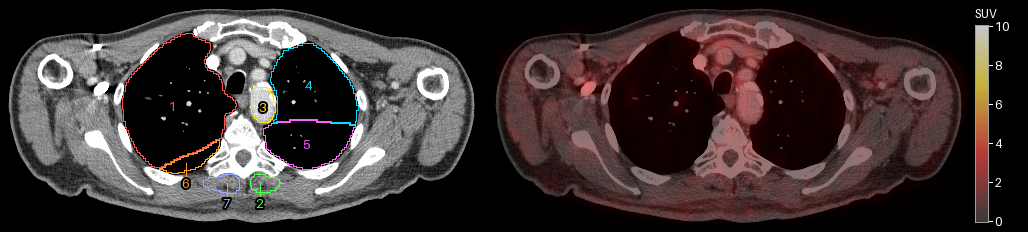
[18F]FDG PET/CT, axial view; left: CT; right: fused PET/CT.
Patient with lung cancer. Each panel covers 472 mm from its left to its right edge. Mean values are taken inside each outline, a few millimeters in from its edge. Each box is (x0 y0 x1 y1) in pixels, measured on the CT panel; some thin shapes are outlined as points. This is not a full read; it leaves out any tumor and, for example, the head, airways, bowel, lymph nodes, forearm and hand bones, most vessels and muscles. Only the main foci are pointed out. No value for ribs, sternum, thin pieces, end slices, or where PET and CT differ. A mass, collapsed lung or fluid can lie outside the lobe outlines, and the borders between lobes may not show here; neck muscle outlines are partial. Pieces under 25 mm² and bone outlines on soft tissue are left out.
The slice passes through the chest.
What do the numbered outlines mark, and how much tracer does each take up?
1: right upper lobe, SUVmean about 0.5
2: left deep back muscles, SUVmean about 0.9
3: aorta, SUVmean about 1.9
4: left upper lobe, SUVmean about 0.6
5: left lower lobe, SUVmean about 0.5
6: right lower lobe
7: right deep back muscles, SUVmean about 0.9
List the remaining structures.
Left humerus: (417 68 448 99); SUVmean about 0.7
Right humerus: (38 54 72 88); SUVmean about 0.7
Left scapula: outline 372,147 383,150 382,156 376,162 359,168 335,188 322,193 316,191 318,188 327,188 340,182; SUVmean about 1.0
Right scapula: outline 89,131 98,131 121,171 134,183 149,188 151,193 130,183 106,152 90,146 86,140
Sternum: (216 19 270 41)
Vertebrae (parts of two levels): (225 116 259 146) and (210 148 278 176); SUVmean about 1.3
Right ribs: (194 27 199 35) and (140 45 158 62) and (114 83 122 102) and (119 123 130 150) and (211 141 227 161) and (145 167 181 184)
Left ribs: (282 25 305 47) and (331 54 347 72) and (357 91 366 109) and (351 125 362 149) and (257 142 283 169) and (300 164 336 178)